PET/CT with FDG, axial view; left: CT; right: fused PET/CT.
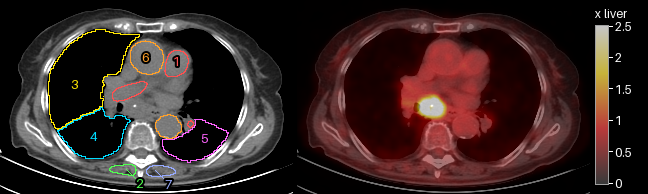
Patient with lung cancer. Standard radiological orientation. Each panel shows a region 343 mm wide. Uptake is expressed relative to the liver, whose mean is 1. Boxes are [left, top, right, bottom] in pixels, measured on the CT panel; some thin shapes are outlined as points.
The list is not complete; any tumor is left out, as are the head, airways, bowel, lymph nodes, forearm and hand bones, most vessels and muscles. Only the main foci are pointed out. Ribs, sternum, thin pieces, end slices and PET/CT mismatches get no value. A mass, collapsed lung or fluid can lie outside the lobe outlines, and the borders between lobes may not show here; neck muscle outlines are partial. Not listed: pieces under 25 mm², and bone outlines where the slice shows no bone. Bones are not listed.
Chest.
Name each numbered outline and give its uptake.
1: pulmonary artery, about 0.7 x liver
2: right paraspinal muscles
3: upper lobe of the right lung, about 0.2 x liver
4: lower lobe of the right lung, about 0.3 x liver
5: lower lobe of the left lung, about 0.3 x liver
6: aorta, about 0.8 x liver
7: left paraspinal muscles, about 0.4 x liver
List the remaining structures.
Upper lobe of the left lung: [167, 29, 243, 132]; about 0.2 x liver
A focus of increased uptake lies in the chest, near the midline, next to the pulmonary artery and the lower lobe of the right lung, at [120, 97, 148, 118]; peak above the display maximum of 2.5 x liver.